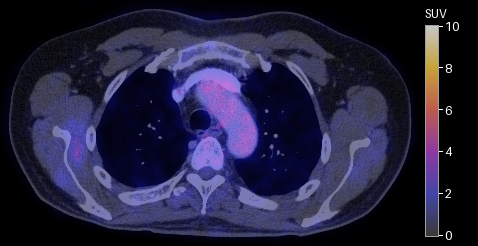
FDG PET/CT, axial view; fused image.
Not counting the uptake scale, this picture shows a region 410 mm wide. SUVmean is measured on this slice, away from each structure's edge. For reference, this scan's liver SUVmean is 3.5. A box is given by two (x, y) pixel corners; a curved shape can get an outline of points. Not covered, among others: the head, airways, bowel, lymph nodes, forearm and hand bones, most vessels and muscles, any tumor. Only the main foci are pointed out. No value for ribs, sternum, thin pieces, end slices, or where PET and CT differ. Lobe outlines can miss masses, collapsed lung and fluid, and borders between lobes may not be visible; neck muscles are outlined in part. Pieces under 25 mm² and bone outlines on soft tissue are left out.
The slice passes through the chest.
On this slice:
Left lower lobe: (242, 176)-(289, 194)
Left upper lobe: (235, 66)-(321, 189); SUVmean 0.8, well below the liver
Right upper lobe: (96, 70)-(192, 186); SUVmean 0.6, well below the liver
Aorta: (199, 84)-(257, 155); SUVmean 2.9, below the liver
Left deep back muscles: (210, 187)-(240, 212); SUVmean 1.1
Right deep back muscles: (170, 187)-(200, 211); SUVmean 1.4
Left scapula: outline (365, 138) (369, 143) (353, 153) (351, 169) (329, 202) (333, 213) (312, 224) (303, 225) (303, 220) (317, 213) (345, 176) (350, 165) (352, 142)
Right scapula: outline (55, 127) (69, 133) (67, 163) (78, 183) (109, 213) (109, 218) (83, 207) (85, 197) (64, 162) (65, 142) (53, 134)
Sternum: (177, 40)-(245, 67)
Vertebrae (parts of two levels): (191, 136)-(223, 169) and outline (188, 175) (197, 176) (202, 181) (209, 181) (218, 176) (224, 179) (207, 196) (203, 212) (202, 195) (188, 180) and (175, 187)-(183, 194); SUVmean 2.4
Right ribs: (145, 52)-(166, 72) and (105, 73)-(124, 102) and (87, 129)-(95, 149) and (94, 167)-(110, 188) and outline (184, 170) (167, 197) (143, 203) (128, 203) (122, 199) (124, 193) (154, 189)
Left ribs: (258, 55)-(270, 71) and (287, 63)-(312, 94) and (321, 135)-(329, 163) and (296, 181)-(317, 200) and (237, 185)-(274, 208)